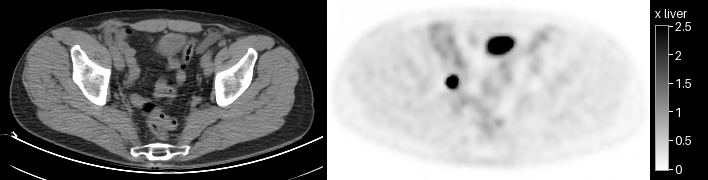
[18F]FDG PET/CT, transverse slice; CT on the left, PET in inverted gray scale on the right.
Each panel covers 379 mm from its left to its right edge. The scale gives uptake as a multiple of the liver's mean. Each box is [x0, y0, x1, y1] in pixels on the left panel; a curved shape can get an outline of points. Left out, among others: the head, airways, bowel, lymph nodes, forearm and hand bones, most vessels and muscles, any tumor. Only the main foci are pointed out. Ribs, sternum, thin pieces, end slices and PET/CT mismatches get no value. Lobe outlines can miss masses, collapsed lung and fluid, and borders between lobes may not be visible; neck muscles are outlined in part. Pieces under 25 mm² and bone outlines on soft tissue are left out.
Pelvic level.
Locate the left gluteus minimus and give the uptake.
Outline 266,53 271,55 271,61 265,84 251,98 240,102 240,98 256,77 261,56; mean uptake 0.3 times the liver's.
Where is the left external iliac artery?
At [202, 51, 212, 62].
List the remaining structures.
Right iliopsoas: [64, 31, 110, 67]; mean uptake 0.4 times the liver's
Left gluteus maximus: [192, 111, 284, 155]; mean uptake 0.2 times the liver's
Right gluteus medius: [25, 50, 63, 104]; mean uptake 0.3 times the liver's
Left iliopsoas: [213, 36, 266, 70]; mean uptake 0.2 times the liver's
Right external iliac artery: [107, 42, 116, 53]
Right gluteus maximus: outline 35,99 67,108 115,131 123,140 127,155 120,155 97,142 47,124 37,113; mean uptake 0.3 times the liver's
Right ilium: [71, 46, 109, 105]; mean uptake 0.4 times the liver's
Sacrum: [131, 144, 188, 159]; mean uptake 0.2 times the liver's
Right external iliac vein: [113, 52, 123, 70]
Right gluteus minimus: [52, 48, 83, 97]; mean uptake 0.3 times the liver's
Urinary bladder: [161, 35, 183, 52]; peak above 2.5 times the liver's mean, the top of the scale
Left external iliac vein: [202, 61, 211, 75]
Left gluteus medius: [233, 58, 294, 115]; mean uptake 0.3 times the liver's
Left ilium: [215, 49, 256, 106]; mean uptake 0.4 times the liver's
Further areas of uptake in the abdomen or pelvis: [119, 75, 130, 88]; peak above 2.5 times the liver's mean, the top of the scale.